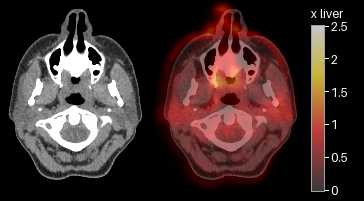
FDG PET/CT, axial slice; CT on the left, PET fused with CT on the right.
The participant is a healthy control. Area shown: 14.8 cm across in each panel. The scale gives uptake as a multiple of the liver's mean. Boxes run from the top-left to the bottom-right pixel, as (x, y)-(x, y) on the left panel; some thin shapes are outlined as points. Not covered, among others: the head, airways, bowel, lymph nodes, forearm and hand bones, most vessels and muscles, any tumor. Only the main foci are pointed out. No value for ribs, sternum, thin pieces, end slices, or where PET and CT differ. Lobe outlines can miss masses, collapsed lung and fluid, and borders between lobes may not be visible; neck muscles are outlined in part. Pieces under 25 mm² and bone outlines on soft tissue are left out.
Level of the upper cervical spine.
Outlined structures:
Cervical vertebrae (parts of two levels): outline (72, 106) (96, 117) (94, 136) (79, 150) (64, 147) (45, 128) (37, 125) (40, 120) (47, 120) and (69, 112)-(79, 124) and (101, 117)-(111, 124); mean uptake 0.6 times the liver's